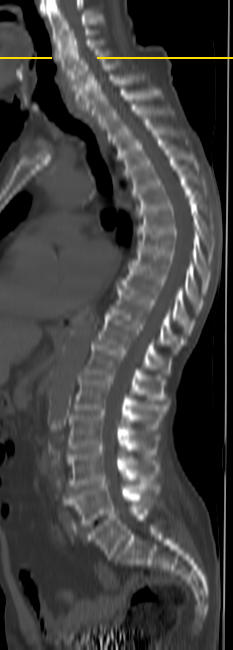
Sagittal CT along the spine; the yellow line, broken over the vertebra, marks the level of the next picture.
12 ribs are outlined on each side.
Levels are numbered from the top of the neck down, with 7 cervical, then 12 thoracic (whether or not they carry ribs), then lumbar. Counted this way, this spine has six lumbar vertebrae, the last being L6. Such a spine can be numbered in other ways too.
The line runs through the body of C4.
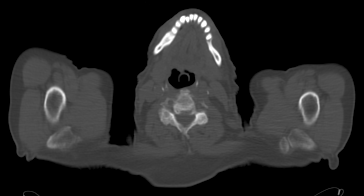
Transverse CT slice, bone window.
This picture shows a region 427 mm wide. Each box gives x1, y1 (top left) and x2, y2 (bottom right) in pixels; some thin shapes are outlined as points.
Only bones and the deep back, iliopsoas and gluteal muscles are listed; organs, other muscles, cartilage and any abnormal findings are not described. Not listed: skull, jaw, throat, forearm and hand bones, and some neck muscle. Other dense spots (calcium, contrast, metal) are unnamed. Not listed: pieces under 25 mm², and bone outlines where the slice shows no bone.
Part of C3 at x1=180 y1=90 x2=187 y2=94. C4 vertebra: x1=161 y1=93 x2=194 y2=112. Part of C5 at outline 162,108 172,113 174,108 176,109 179,112 173,114 174,118 183,126 194,120 195,115 190,113 193,109 198,113 203,112 207,120 188,129 187,137 176,126 163,123 159,115. Left clavicle: x1=281 y1=140 x2=288 y2=150. Left humerus: x1=299 y1=90 x2=319 y2=124. Right humerus at x1=44 y1=84 x2=65 y2=122. The left scapula is at x1=289 y1=129 x2=313 y2=147. The right scapula is at x1=47 y1=127 x2=68 y2=147.